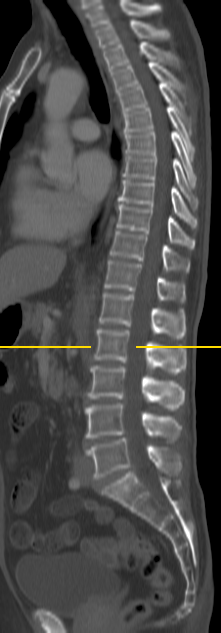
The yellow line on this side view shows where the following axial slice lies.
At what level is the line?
The line crosses the L2 vertebral body.
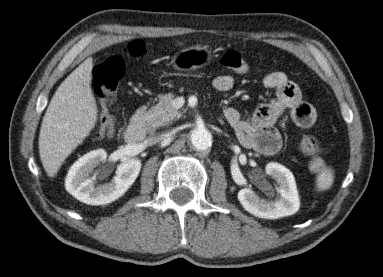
Transverse CT slice, soft-tissue window.
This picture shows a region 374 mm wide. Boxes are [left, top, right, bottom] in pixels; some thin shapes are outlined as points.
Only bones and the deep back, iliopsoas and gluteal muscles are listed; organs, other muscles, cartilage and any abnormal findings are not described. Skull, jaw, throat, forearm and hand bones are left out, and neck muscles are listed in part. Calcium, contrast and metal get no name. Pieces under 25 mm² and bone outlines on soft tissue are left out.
| Structure | Location |
|---|---|
| L2 vertebra | outline 170,157 199,160 206,176 203,198 228,212 210,210 204,213 187,209 183,213 181,229 180,216 173,207 140,206 157,198 160,190 158,171 164,160 and [181, 234, 185, 244] |
| left 11th rib | [343, 173, 353, 186] |
| left 12th rib | [295, 220, 311, 226] |
| right 10th rib | [37, 99, 45, 109] |
| right 11th rib | [29, 157, 37, 173] |
| right 12th rib | [67, 213, 80, 218] |
| left deep back muscles | [189, 214, 273, 255] |
| right deep back muscles | [97, 211, 177, 250] |
| left psoas | [210, 163, 225, 199] |
| right psoas | [141, 160, 156, 192] |